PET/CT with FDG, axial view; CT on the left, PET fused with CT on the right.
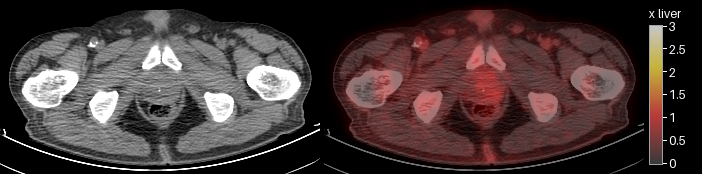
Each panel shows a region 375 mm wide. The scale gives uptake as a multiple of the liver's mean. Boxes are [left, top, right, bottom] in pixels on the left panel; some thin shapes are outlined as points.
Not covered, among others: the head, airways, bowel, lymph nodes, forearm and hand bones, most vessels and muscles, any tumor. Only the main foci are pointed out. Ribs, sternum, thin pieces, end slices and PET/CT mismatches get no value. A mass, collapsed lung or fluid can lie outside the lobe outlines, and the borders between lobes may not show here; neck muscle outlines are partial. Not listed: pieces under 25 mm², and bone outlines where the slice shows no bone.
Pelvic level.
Anatomy and uptake:
- Right femoral artery: [90, 37, 96, 45]
- Left gluteus maximus: [179, 106, 284, 152]; about 0.3 x liver
- Right gluteus maximus: [43, 112, 147, 155]; about 0.3 x liver
- Left iliopsoas muscle: [235, 47, 257, 67]; about 0.3 x liver
- Right iliopsoas muscle: [61, 46, 86, 67]; about 0.4 x liver
- Left ischium: [204, 92, 233, 121]; about 0.6 x liver
- Left body of the pubic bone: [162, 45, 180, 73]; about 0.7 x liver
- Right ischium: [90, 91, 117, 122]; about 0.7 x liver
- Right body of the pubic bone: [142, 45, 159, 69]; about 0.8 x liver
- Left femur: [247, 65, 299, 100]; about 0.3 x liver
- Right femur: [23, 70, 78, 107]; about 0.4 x liver